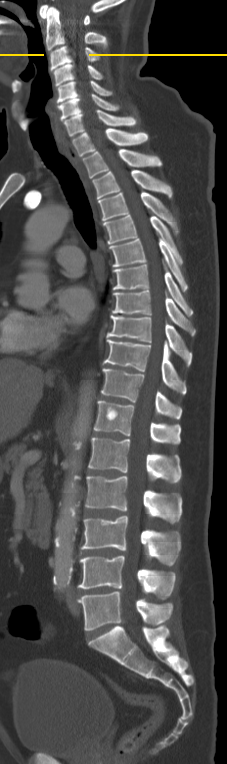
The yellow line on this side view shows where the following axial slice lies.
The slice is at C3.
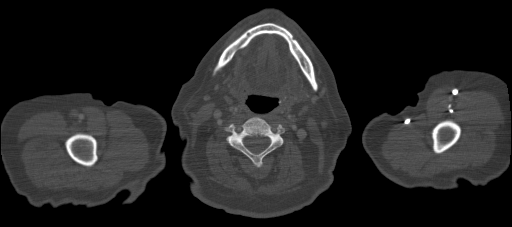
Transverse CT slice, bone window.
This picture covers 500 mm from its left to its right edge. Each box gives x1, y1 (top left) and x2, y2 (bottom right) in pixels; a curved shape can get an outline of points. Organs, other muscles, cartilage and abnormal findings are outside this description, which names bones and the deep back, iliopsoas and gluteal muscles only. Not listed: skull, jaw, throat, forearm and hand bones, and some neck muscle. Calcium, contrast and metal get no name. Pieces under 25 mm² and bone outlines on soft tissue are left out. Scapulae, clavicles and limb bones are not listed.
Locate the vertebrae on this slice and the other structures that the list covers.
C3: x1=226 y1=117 x2=283 y2=167.